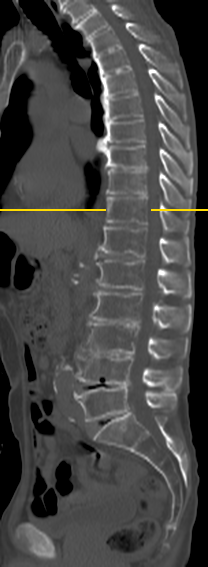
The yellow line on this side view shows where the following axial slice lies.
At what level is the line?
The line crosses the T11 vertebral body.
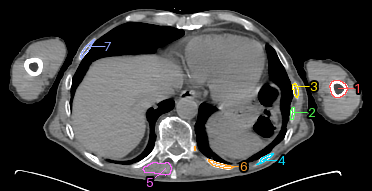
Transverse CT slice, soft-tissue window.
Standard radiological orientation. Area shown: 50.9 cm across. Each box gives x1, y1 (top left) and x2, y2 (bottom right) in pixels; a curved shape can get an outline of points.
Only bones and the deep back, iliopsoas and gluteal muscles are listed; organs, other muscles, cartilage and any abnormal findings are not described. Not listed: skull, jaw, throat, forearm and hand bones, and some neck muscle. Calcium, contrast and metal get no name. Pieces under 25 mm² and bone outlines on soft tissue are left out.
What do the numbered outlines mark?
1: left humerus
2: left 8th rib
3: left 7th rib
4: left 10th rib
5: right deep back muscles
6: left 11th rib
7: right 6th rib
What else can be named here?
Part of T10: x1=171 y1=170 x2=175 y2=177
T11 vertebra: x1=158 y1=119 x2=193 y2=162
Left 6th rib: x1=275 y1=48 x2=287 y2=66
Left 9th rib: x1=285 y1=129 x2=291 y2=142
Right 7th rib: x1=66 y1=75 x2=71 y2=87
Right 8th rib: x1=66 y1=101 x2=69 y2=115
Right 9th rib: x1=67 y1=124 x2=72 y2=138
Right 10th rib: x1=84 y1=153 x2=101 y2=165
Right 11th rib: outline 156,144 158,146 158,151 149,161 137,167 132,166 149,155
Sternum: x1=176 y1=18 x2=194 y2=29
Right humerus: x1=24 y1=58 x2=42 y2=75
Left deep back muscles: x1=178 y1=159 x2=213 y2=175